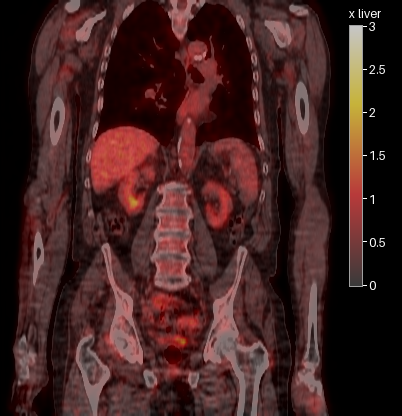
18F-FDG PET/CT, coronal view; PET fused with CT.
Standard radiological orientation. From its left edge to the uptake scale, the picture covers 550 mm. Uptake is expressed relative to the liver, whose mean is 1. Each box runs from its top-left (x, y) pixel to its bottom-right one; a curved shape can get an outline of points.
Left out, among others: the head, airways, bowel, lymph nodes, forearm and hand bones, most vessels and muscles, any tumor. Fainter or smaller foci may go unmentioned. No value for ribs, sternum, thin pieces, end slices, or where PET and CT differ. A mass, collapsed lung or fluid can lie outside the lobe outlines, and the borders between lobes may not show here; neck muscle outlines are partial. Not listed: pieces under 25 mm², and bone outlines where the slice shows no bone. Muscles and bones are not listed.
The plane lies in the middle of the trunk.
Right adrenal: (152, 153) to (155, 159). Left kidney, (202, 181) to (232, 227), about 0.9 x liver. Right kidney (118, 166) to (154, 215): about 1.1 x liver. The liver is at (91, 125) to (158, 193), mean uptake on this slice 1.1 times the whole liver's mean. The lower lobe of the left lung is at (197, 97) to (258, 146), about 0.2 x liver. Lower lobe of the right lung, (98, 63) to (184, 143), about 0.3 x liver. Middle lobe of the right lung: (120, 88) to (138, 90). The upper lobe of the left lung is at (188, 6) to (251, 102), about 0.2 x liver. The upper lobe of the right lung is at (105, 0) to (177, 93), about 0.2 x liver. The spleen is at (214, 138) to (257, 205), about 0.7 x liver. Stomach with its contents at (210, 150) to (217, 155). The left atrium is at (192, 100) to (200, 108). The aorta is at (178, 119) to (195, 168) and (189, 41) to (207, 55), about 0.7 x liver. The portal or splenic vein is at (230, 178) to (234, 184). The pulmonary artery is at (201, 63) to (214, 77), about 0.7 x liver.